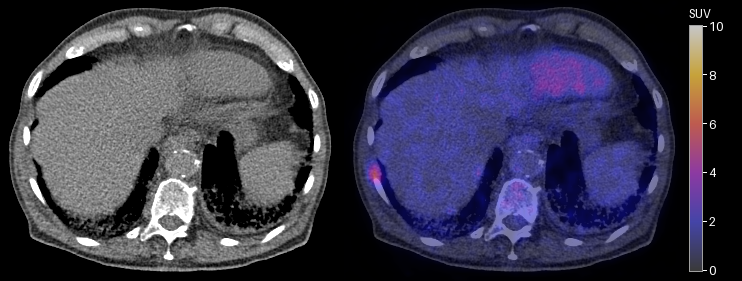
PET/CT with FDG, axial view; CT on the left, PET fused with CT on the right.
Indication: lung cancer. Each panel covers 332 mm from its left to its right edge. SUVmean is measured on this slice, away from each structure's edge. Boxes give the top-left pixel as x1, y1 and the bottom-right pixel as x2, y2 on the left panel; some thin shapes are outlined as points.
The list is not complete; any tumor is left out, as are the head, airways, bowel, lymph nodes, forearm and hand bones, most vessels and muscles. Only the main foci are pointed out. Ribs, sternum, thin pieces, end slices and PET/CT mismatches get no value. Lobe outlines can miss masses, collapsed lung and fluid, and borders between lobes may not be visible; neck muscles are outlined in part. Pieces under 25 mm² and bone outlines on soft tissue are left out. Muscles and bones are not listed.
Lower chest and upper abdomen.
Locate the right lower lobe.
Outline 140,182 143,186 144,201 141,205 139,215 136,218 127,220 127,216 137,216 130,210 121,215 120,219 122,221 116,224 117,213 131,200 132,194 135,192 and x1=141 y1=151 x2=157 y2=180 and x1=38 y1=177 x2=65 y2=220.
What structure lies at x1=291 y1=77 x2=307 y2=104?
Left upper lobe.
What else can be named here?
Aorta: x1=164 y1=150 x2=200 y2=176; SUVmean 1.5
Spleen: x1=240 y1=142 x2=296 y2=203; SUVmean 1.6
Liver: x1=31 y1=60 x2=183 y2=215; SUVmean 1.5
Left lower lobe: x1=202 y1=133 x2=240 y2=211 and x1=292 y1=105 x2=311 y2=129 and x1=232 y1=202 x2=249 y2=223 and x1=297 y1=167 x2=310 y2=189 and x1=212 y1=195 x2=221 y2=203 and x1=283 y1=204 x2=290 y2=211; SUVmean 0.8
Stomach: x1=231 y1=113 x2=259 y2=149
Right middle lobe: outline 80,56 93,59 88,66 67,73 43,90 46,79 60,65
Inferior vena cava: x1=140 y1=130 x2=160 y2=149
A focus of increased uptake lies in the lower chest or upper abdomen, right of the midline, next to a right rib, at x1=26 y1=168 x2=35 y2=180; peak SUV 5.5 in this picture.